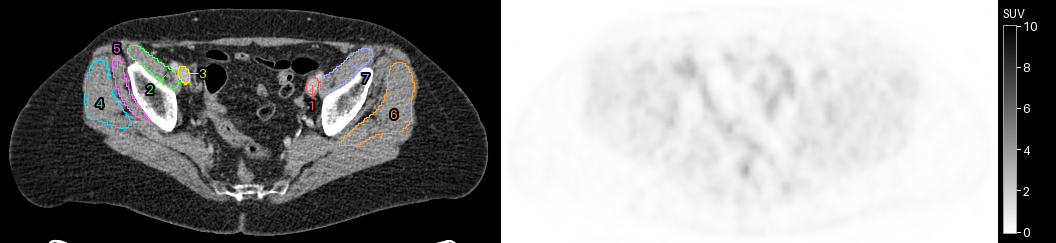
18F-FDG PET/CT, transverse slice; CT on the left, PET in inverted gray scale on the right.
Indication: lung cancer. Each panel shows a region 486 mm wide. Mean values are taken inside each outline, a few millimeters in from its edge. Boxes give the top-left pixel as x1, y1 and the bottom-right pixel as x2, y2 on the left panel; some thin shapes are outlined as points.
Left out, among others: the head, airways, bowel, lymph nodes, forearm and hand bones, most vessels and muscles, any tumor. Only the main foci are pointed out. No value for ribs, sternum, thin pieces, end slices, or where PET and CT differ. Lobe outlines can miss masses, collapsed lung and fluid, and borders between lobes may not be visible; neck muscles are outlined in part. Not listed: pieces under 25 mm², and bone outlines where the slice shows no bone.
Pelvic level.
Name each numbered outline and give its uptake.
1: left external iliac vein
2: right iliopsoas, SUVmean 0.8
3: right external iliac vein
4: right gluteus medius, SUVmean 0.9
5: right gluteus minimus, SUVmean 0.8
6: left gluteus medius, SUVmean 0.9
7: left iliopsoas, SUVmean 0.6
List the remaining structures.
Left external iliac artery: x1=316 y1=71 x2=323 y2=79
Right external iliac artery: x1=170 y1=62 x2=178 y2=70
Left gluteus maximus: outline 392,132 405,135 392,156 356,168 308,193 293,193 296,180 322,158 354,148 376,135; SUVmean 0.7
Right gluteus maximus: outline 90,120 126,129 185,157 209,183 214,196 198,193 171,174 116,150; SUVmean 0.7
Left gluteus minimus: outline 383,63 389,68 383,80 380,99 360,121 349,127 370,96 376,69; SUVmean 0.7
Left ilium: x1=321 y1=68 x2=372 y2=134; SUVmean 1.1
Right ilium: x1=127 y1=62 x2=177 y2=130; SUVmean 1.1
Sacrum: x1=215 y1=182 x2=288 y2=199